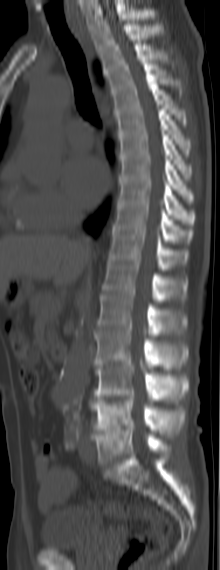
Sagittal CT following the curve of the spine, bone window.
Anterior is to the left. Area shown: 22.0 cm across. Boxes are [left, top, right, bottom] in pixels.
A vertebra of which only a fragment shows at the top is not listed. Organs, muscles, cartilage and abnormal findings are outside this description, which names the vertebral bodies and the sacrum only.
[{"structure": "C7", "location": "[81, 0, 90, 9] (cut by the top edge)"}, {"structure": "T1", "location": "[87, 9, 102, 26]"}, {"structure": "T2", "location": "[92, 29, 113, 46]"}, {"structure": "T3", "location": "[101, 49, 123, 69]"}, {"structure": "T4", "location": "[110, 69, 131, 89]"}, {"structure": "T5", "location": "[114, 90, 138, 109]"}, {"structure": "T6", "location": "[118, 113, 143, 134]"}, {"structure": "T7", "location": "[121, 135, 148, 154]"}, {"structure": "T8", "location": "[122, 155, 150, 179]"}, {"structure": "T9", "location": "[119, 180, 150, 204]"}, {"structure": "T10", "location": "[116, 210, 146, 230]"}, {"structure": "T11", "location": "[110, 235, 143, 259]"}, {"structure": "T12", "location": "[104, 265, 137, 290]"}, {"structure": "L1", "location": "[99, 295, 131, 324]"}, {"structure": "L2", "location": "[96, 330, 129, 361]"}, {"structure": "L3", "location": "[98, 370, 132, 394]"}, {"structure": "L4", "location": "[97, 400, 131, 429]"}, {"structure": "L5", "location": "[96, 430, 131, 461]"}, {"structure": "sacrum and coccyx", "location": "[105, 455, 194, 559]"}]